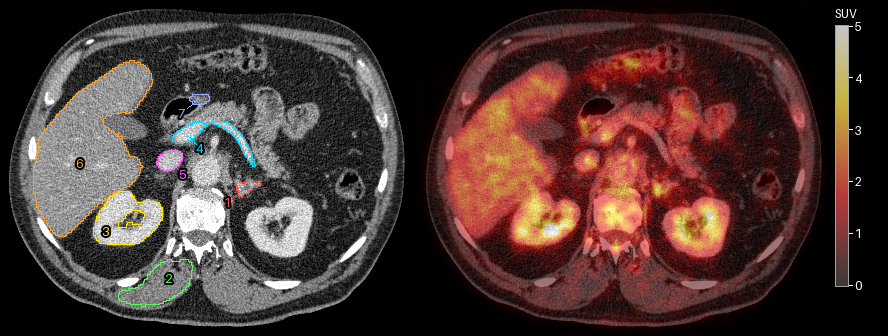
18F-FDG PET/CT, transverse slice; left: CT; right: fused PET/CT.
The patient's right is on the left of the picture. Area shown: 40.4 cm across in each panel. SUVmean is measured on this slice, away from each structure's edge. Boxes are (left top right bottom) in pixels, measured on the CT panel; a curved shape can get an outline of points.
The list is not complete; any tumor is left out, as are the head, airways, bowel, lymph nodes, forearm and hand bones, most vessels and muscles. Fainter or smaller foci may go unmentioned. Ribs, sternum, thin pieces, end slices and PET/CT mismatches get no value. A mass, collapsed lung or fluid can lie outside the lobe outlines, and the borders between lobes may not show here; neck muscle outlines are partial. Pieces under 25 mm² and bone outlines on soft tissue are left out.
Abdomen.
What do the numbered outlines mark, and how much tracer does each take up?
1: left adrenal
2: right paraspinal muscles, mean SUV 0.7
3: right kidney, mean SUV 3.3, above the liver
4: portal or splenic vein, mean SUV 2.5, similar to the liver
5: IVC, mean SUV 2.3, similar to the liver
6: liver, mean SUV 2.2
7: stomach with its contents
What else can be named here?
Right adrenal: (155 174 165 178)
Gallbladder: (103 114 139 136); mean SUV 1.0, below the liver
Left kidney: (246 197 312 257); mean SUV 2.7, above the liver
Pancreas: outline 216,102 232,102 236,107 242,105 246,108 248,124 254,127 252,136 279,156 289,173 288,180 282,176 272,178 266,175 253,153 250,134 239,124 223,120 209,121 208,124 203,121 189,123 201,108; mean SUV 1.4, below the liver
Aorta: (192 156 220 184); mean SUV 2.1, similar to the liver
Left paraspinal muscles: (204 261 268 307); mean SUV 0.8
Vertebra: (176 196 224 232) and outline 184,238 196,247 204,246 208,242 213,242 215,246 212,247 212,251 205,249 198,261 192,249 184,248 180,254 174,255 179,244 184,243; mean SUV 2.7
Right ribs: (44 93 52 103) and (29 137 35 158) and (38 219 58 247) and (166 238 175 253) and (118 278 137 286)
Left ribs: (377 114 386 126) and (378 170 386 190) and (341 237 365 261) and (223 240 232 255) and (266 281 299 287)
On PET there is increased uptake at (263 231 267 237) and (289 210 296 226), in or next to the left kidney (brightest of these: SUV up to 4.9 here). Increased uptake in or close to the right kidney lies at (103 229 108 234) and (126 221 150 236); brightest of these: peak above the display maximum of SUV 5.